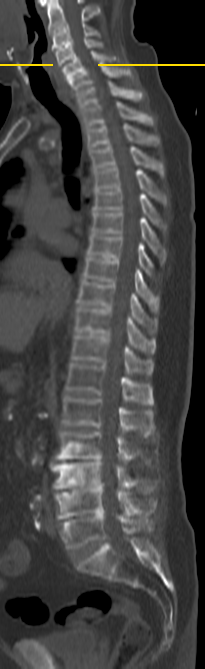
The yellow line on this side view shows where the following axial slice lies.
Level: C5.
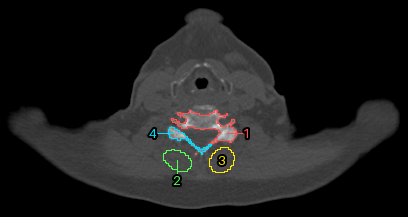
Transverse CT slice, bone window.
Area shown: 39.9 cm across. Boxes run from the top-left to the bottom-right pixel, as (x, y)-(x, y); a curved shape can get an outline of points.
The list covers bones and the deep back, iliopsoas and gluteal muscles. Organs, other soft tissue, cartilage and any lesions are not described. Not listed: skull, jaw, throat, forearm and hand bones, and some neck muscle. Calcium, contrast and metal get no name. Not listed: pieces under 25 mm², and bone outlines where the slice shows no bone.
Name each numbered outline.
1: C5 vertebra
2: right deep back muscles (part)
3: left deep back muscles (part)
4: C6 vertebra
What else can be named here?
Part of C4: (195, 106)-(213, 109)